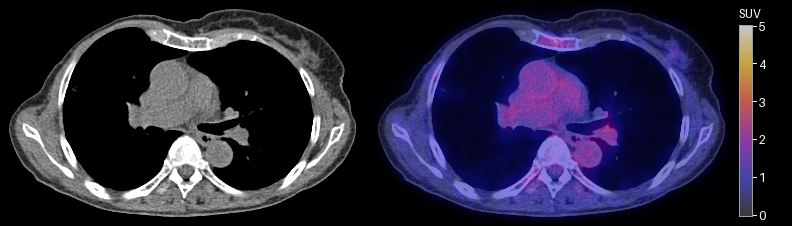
FDG PET/CT, transverse slice; left: CT; right: fused PET/CT.
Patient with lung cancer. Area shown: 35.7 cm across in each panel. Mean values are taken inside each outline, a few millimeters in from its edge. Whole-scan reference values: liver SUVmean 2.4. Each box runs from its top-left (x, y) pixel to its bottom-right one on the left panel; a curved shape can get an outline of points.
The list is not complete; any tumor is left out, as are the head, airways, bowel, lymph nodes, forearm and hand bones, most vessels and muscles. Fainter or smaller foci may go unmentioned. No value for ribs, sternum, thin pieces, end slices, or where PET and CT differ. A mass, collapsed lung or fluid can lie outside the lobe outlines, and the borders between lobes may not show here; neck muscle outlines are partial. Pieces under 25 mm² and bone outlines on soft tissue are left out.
Chest.
| Structure | Location | Uptake |
|---|---|---|
| left lower lobe | (213, 121) to (311, 188) | SUVmean 0.5, well below the liver |
| right lower lobe | (72, 129) to (180, 190) | SUVmean 0.6, well below the liver |
| left upper lobe | (187, 41) to (311, 133) | SUVmean 0.4, well below the liver |
| right upper lobe | (64, 28) to (183, 145) | SUVmean 0.4, well below the liver |
| aorta | (152, 60) to (186, 97) and (206, 140) to (232, 167) | SUVmean 1.8, below the liver |
| pulmonary artery | (138, 72) to (216, 125) and (235, 129) to (248, 140) | SUVmean 1.8, below the liver |
| left deep back muscles | (189, 186) to (223, 205) | SUVmean 1.1 |
| right deep back muscles | (150, 186) to (180, 205) | SUVmean 1.0 |
| left scapula | (307, 125) to (343, 166) | - |
| right scapula | outline (24, 124) (37, 131) (45, 150) (59, 164) (66, 167) (73, 176) (67, 175) (55, 164) (37, 140) (26, 135) (23, 129) | - |
| sternum | (163, 31) to (211, 50) | - |
| vertebrae (parts of two levels) | (169, 137) to (203, 167) and (170, 169) to (182, 181) and (190, 171) to (200, 181) and (173, 180) to (199, 196) | - |
| right ribs | (58, 63) to (74, 105) and (61, 140) to (75, 167) and outline (166, 160) (170, 169) (155, 187) (146, 194) (126, 196) (153, 179) (161, 171) and (87, 183) to (109, 197) | - |
| left ribs | (251, 35) to (266, 43) and (301, 69) to (314, 96) and (310, 117) to (319, 144) and (280, 162) to (303, 188) and (203, 163) to (240, 195) | - |